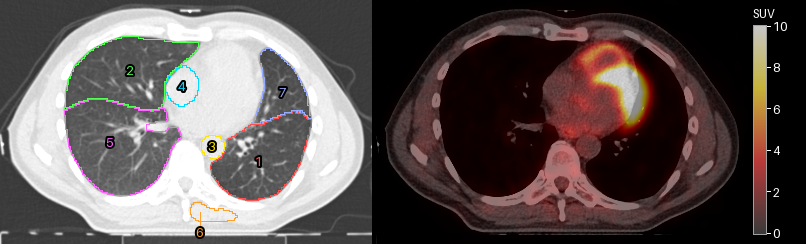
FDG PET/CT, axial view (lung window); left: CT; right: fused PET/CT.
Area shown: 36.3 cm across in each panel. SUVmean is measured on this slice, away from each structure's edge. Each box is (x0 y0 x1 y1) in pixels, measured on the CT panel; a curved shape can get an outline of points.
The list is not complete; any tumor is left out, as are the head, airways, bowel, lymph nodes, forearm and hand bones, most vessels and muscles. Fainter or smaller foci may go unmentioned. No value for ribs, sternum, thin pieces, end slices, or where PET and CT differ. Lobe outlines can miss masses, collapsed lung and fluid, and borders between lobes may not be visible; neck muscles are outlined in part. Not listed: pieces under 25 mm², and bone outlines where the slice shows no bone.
Thoracic level.
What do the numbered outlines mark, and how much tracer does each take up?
1: left lower lobe, SUVmean 0.5
2: right middle lobe, SUVmean 0.4
3: aorta, SUVmean 1.3
4: right atrium, SUVmean 1.2
5: right lower lobe, SUVmean 0.5
6: left deep back muscles, SUVmean 1.1
7: left upper lobe, SUVmean 1.7
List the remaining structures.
Myocardium: (222 76 260 118); above SUV 10, the top of the scale
Left atrium: (176 102 237 130); SUVmean 2.0
Left ventricle: (213 82 243 110); SUVmean 1.9
Right ventricle: (201 45 252 78); SUVmean 4.3
Right deep back muscles: (139 199 181 220); SUVmean 1.2
Left scapula: (321 161 335 174)
Right scapula: (35 145 50 163)
Sternum: (174 25 206 40)
Vertebrae (parts of two levels): outline 176,149 181,149 175,157 177,166 195,163 189,149 198,150 202,160 199,182 218,198 218,205 211,206 189,194 194,181 188,176 176,180 181,192 174,192 159,203 149,202 171,180 169,163 and (182 200 188 220); SUVmean 1.6
Right ribs: (88 27 127 49) and (62 64 72 78) and (56 95 63 106) and (58 121 64 138) and (70 158 83 181) and outline 166,170 167,181 147,200 134,204 119,204 107,200 110,196 127,198 147,190
Left ribs: (253 33 261 38) and (267 41 298 66) and (308 88 317 104) and (313 118 321 134) and (307 141 315 158) and (284 171 301 197) and outline 206,174 226,195 261,206 253,209 227,206 204,184 203,178